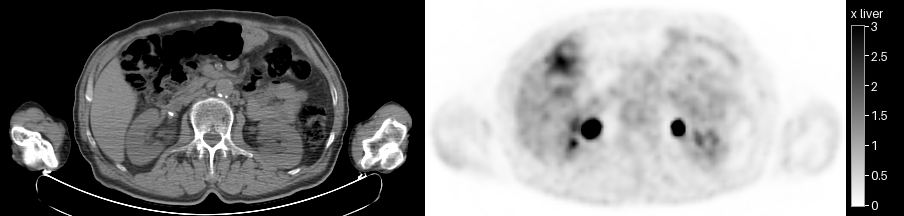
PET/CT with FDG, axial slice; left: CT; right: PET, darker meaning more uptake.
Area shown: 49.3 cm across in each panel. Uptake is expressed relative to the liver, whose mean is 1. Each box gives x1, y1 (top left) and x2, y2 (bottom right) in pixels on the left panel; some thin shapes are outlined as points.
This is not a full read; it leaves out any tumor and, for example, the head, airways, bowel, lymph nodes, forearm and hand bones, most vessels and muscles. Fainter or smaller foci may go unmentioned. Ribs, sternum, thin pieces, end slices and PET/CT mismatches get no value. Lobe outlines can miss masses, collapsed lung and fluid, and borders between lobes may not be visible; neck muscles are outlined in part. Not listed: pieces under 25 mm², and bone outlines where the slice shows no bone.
Abdominal level.
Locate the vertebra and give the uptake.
Outline 210,98 229,107 232,113 229,138 236,147 251,154 233,154 221,147 217,148 212,156 212,170 210,153 206,147 182,149 195,138 190,115 193,106; mean uptake 0.9 times the liver's.
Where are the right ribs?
At x1=87 y1=132 x2=94 y2=145 and x1=117 y1=165 x2=124 y2=170.
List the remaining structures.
Left psoas: x1=234 y1=114 x2=242 y2=141
Aorta: x1=216 y1=79 x2=233 y2=96; mean uptake 0.8 times the liver's
Left kidney: x1=259 y1=121 x2=302 y2=167; mean uptake 1.2 times the liver's
Right psoas: x1=181 y1=117 x2=189 y2=140
Right kidney: x1=126 y1=109 x2=162 y2=164; mean uptake 1.3 times the liver's
Liver: x1=90 y1=59 x2=137 y2=161; here 1.0 times the whole liver's mean
Inferior vena cava: x1=176 y1=93 x2=195 y2=107
Right humerus: x1=12 y1=126 x2=56 y2=166; mean uptake 0.2 times the liver's
Left deep back muscles: x1=218 y1=157 x2=279 y2=192; mean uptake 0.4 times the liver's
Right deep back muscles: x1=139 y1=157 x2=206 y2=193; mean uptake 0.4 times the liver's
Left humerus: x1=361 y1=119 x2=406 y2=167; mean uptake 0.1 times the liver's
Left ribs: x1=331 y1=88 x2=337 y2=104 and x1=327 y1=134 x2=333 y2=146 and x1=288 y1=169 x2=298 y2=174
On PET there is increased uptake at x1=246 y1=119 x2=260 y2=136, in or next to the left kidney (peak above 3 times the liver's mean, the top of the scale). On PET there is increased uptake at x1=144 y1=139 x2=152 y2=148 and x1=147 y1=118 x2=176 y2=139, in or next to the right kidney (highest among them: peak above 3 times the liver's mean, the top of the scale).
There is also increased uptake at x1=127 y1=52 x2=148 y2=72 (peak above 3 times the liver's mean, the top of the scale).